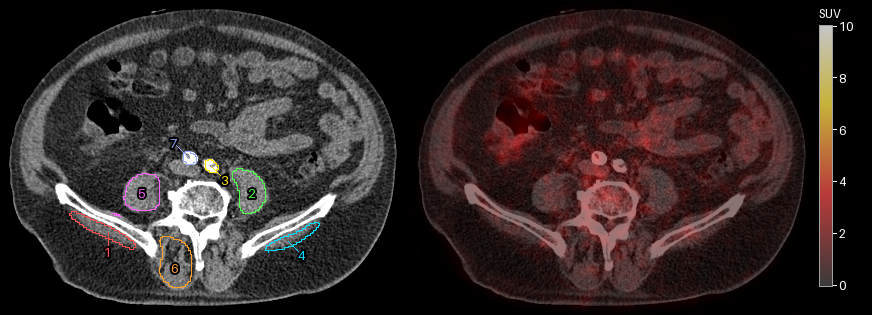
PET/CT with FDG, transverse slice; left: CT; right: fused PET/CT.
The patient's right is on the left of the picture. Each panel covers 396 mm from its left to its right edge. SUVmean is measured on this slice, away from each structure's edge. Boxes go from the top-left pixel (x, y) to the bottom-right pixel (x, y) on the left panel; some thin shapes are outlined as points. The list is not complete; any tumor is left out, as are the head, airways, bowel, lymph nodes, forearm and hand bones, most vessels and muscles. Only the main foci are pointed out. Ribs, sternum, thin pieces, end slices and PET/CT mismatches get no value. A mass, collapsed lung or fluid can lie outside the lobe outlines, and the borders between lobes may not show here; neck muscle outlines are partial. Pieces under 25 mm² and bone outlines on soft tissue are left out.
Lower abdomen, at the iliac crests.
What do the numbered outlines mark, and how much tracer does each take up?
1: right gluteus medius, mean SUV 0.8
2: left psoas muscle, mean SUV 0.7
3: left common iliac artery
4: left gluteus medius
5: right psoas muscle, mean SUV 1.0
6: right paraspinal muscles, mean SUV 0.8
7: right common iliac artery
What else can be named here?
Left common iliac vein: (185, 166) to (199, 176)
Right common iliac vein: (171, 160) to (184, 173)
Left paraspinal muscles: (206, 239) to (236, 289); mean SUV 0.9
Left iliac bone: outline (330, 193) (335, 196) (334, 203) (323, 217) (313, 218) (267, 241) (249, 257) (241, 258) (241, 248) (246, 242) (263, 231) (303, 215); mean SUV 1.1
Right iliac bone: outline (57, 184) (65, 185) (95, 212) (148, 233) (156, 244) (154, 257) (147, 255) (136, 241) (120, 230) (83, 214) (70, 204) (61, 203) (55, 192); mean SUV 1.1
Vertebra: (155, 181) to (228, 269); mean SUV 1.9